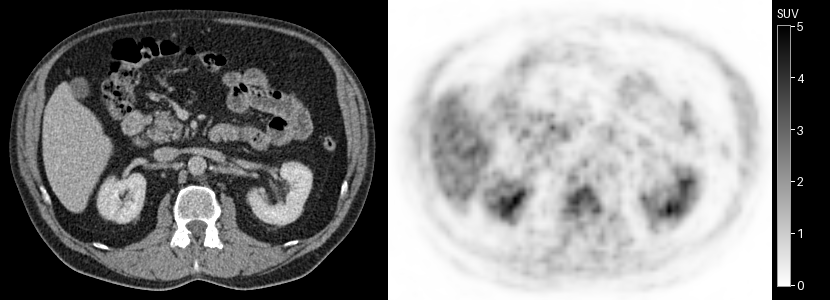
FDG PET/CT, axial view; left: CT; right: PET, darker meaning more uptake.
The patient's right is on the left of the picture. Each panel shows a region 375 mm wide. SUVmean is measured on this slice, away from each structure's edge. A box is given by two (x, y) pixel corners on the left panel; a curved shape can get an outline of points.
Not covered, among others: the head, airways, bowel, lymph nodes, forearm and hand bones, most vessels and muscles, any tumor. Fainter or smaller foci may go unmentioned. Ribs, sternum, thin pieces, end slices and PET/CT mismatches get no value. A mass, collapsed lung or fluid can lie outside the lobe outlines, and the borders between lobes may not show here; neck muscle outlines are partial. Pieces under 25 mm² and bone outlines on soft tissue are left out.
Abdominal level.
Structures:
Gallbladder: (70, 78)-(88, 98)
Left kidney: (247, 162)-(313, 224); mean SUV 2.7
Right kidney: (97, 173)-(145, 223); mean SUV 2.8
Liver: (41, 82)-(112, 212); mean SUV 2.1
Pancreas: (149, 111)-(182, 141); mean SUV 1.9
Aorta: (187, 156)-(206, 175); mean SUV 1.5
IVC: (154, 147)-(177, 161); mean SUV 1.1
Left paraspinal muscles: (206, 239)-(276, 275); mean SUV 0.9
Right paraspinal muscles: (112, 244)-(191, 277); mean SUV 1.0
Left psoas muscle: (221, 196)-(234, 227)
Right psoas muscle: (158, 198)-(171, 227)
Vertebrae (parts of two levels): (170, 185)-(222, 247) and (183, 236)-(188, 246) and (204, 236)-(211, 246); mean SUV 2.7
Right ribs: (40, 187)-(49, 201) and (93, 244)-(106, 247)
Left ribs: (341, 182)-(346, 194) and (286, 241)-(297, 244)
Increased uptake in or close to the left kidney lies at (279, 205)-(284, 213); SUV up to 4.9 here. Increased uptake in or close to the right kidney lies at (118, 193)-(134, 210); SUV up to 4.9 here.